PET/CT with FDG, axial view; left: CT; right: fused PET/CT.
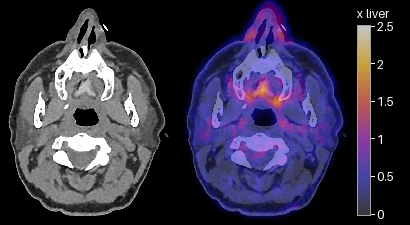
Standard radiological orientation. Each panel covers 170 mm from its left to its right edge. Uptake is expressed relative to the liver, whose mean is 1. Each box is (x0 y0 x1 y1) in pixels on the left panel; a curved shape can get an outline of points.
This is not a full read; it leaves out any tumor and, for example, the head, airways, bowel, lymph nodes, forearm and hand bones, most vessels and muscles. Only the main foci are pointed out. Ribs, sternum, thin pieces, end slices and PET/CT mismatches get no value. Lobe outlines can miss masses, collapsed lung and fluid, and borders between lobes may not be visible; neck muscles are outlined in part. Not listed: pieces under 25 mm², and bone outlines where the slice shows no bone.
Level of the upper cervical spine.
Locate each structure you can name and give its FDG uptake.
The cervical vertebra is at (68 133 95 152) and (53 139 58 144) and (102 142 109 149) and (56 156 66 164) and (92 156 107 166), mean uptake 0.7 times the liver's.
A focus of increased uptake lies at the level of the upper neck, over 4 cm in front of the spine, near the midline, at (69 83 88 99); peak uptake 1.8 times the liver's mean. There is a focus of increased uptake at the level of the upper neck, left of the midline, in front of the spine (peak uptake 1.8 times the liver's mean), at (93 97 103 106).